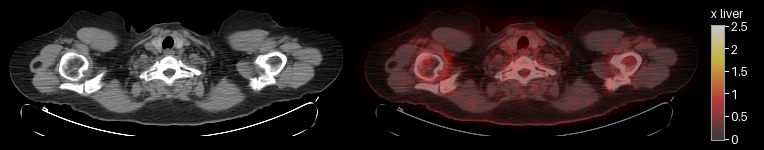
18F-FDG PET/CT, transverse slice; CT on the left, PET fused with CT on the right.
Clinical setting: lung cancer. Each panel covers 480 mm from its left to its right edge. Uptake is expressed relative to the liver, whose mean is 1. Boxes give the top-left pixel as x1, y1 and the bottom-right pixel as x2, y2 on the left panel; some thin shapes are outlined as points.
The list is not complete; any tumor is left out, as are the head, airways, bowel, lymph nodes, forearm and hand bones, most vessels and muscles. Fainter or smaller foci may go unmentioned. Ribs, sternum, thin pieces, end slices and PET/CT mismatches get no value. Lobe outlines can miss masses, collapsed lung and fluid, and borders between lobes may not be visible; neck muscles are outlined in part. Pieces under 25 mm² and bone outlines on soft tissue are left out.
Level of the thoracic inlet.
| Structure | Location |
|---|---|
| left lobe of the thyroid | x1=173 y1=36 x2=182 y2=47 |
| right lobe of the thyroid | x1=152 y1=37 x2=162 y2=51 |
| left paraspinal muscles | x1=174 y1=79 x2=190 y2=97 |
| right paraspinal muscles | x1=146 y1=80 x2=165 y2=96 |
| left clavicle | x1=252 y1=80 x2=256 y2=87 |
| right clavicle | x1=85 y1=76 x2=100 y2=91 |
| left humerus | x1=257 y1=52 x2=286 y2=76 |
| right humerus | x1=59 y1=53 x2=87 y2=81 |
| left scapula | x1=257 y1=73 x2=274 y2=87 |
| right scapula | x1=62 y1=80 x2=83 y2=92 |
| vertebrae (parts of two levels) | x1=161 y1=57 x2=175 y2=63 and x1=145 y1=63 x2=192 y2=80 and x1=165 y1=78 x2=174 y2=83 |
| right rib | x1=149 y1=66 x2=154 y2=70 and x1=140 y1=73 x2=145 y2=77 |
| left rib | x1=182 y1=64 x2=199 y2=74 |